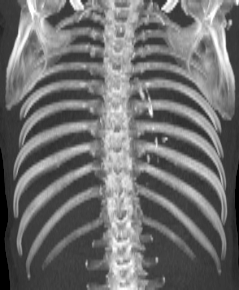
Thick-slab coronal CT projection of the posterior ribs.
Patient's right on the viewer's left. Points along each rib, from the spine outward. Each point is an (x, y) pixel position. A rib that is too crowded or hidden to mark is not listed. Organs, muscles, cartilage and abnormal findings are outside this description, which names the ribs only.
Right 1st rib: (94, 5)
Right 2nd rib: (93, 15)
Right 3rd rib: (90, 32)
Right 4th rib: (89, 48) (68, 49)
Right 5th rib: (89, 66) (68, 66) (47, 73)
Right 6th rib: (88, 85) (67, 84) (46, 90)
Right 7th rib: (88, 104) (67, 104) (46, 111)
Right 8th rib: (88, 125) (67, 128) (46, 137)
Right 9th rib: (89, 147) (68, 153) (47, 163)
Right 10th rib: (89, 167) (69, 177) (49, 192)
Right 11th rib: (90, 191) (70, 202) (51, 222)
Right 12th rib: (93, 225) (72, 235) (53, 253)
Left 1st rib: (152, 8)
Left 2nd rib: (150, 19) (172, 23)
Left 3rd rib: (148, 34)
Left 4th rib: (147, 50) (168, 51)
Left 5th rib: (147, 65) (168, 67) (187, 77)
Left 6th rib: (146, 84) (167, 84) (188, 91)
Left 7th rib: (146, 103) (167, 105) (188, 113)
Left 8th rib: (146, 126) (167, 128) (188, 136)
Left 9th rib: (147, 146) (168, 153) (189, 163)
Left 10th rib: (148, 167) (169, 178) (190, 193)
Left 11th rib: (149, 193) (171, 206) (193, 227)
Left 12th rib: (151, 222) (172, 236) (193, 255)